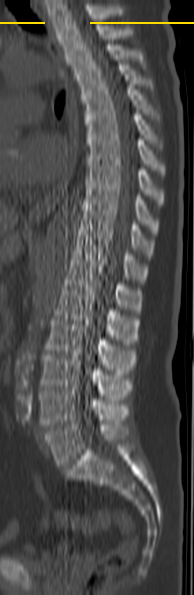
The yellow line on this side view shows where the following axial slice lies.
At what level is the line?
Level: T1.
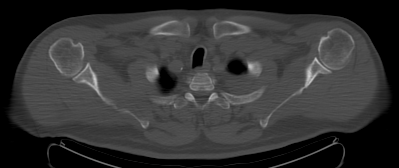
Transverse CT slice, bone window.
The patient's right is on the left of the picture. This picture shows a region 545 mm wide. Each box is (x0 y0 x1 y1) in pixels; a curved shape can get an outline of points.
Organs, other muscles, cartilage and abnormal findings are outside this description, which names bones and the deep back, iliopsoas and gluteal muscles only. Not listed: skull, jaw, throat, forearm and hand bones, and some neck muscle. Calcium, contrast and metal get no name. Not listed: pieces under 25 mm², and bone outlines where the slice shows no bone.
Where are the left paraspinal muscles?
At (205 105 229 127).
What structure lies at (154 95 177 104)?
Right rib 2.
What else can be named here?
Right paraspinal muscles: (173 105 197 129)
Left rib 2: (220 89 262 104)
Part of T2: (209 93 228 108) and (174 93 193 108)
T1: (189 73 213 90)
Left clavicle: (214 21 249 37)
Left humerus: (318 28 353 69)
Left rib 1: (248 60 260 75)
Right clavicle: (151 21 188 34)
Right scapula: outline 88,62 97,74 101,92 108,98 115,98 117,104 140,120 146,121 146,126 142,126 131,114 118,111 111,104 105,103 92,88 73,79
Right humerus: (49 38 84 76)
Left scapula: outline 314,57 317,57 331,71 325,74 319,73 300,94 292,96 283,103 263,126 260,120 303,85 305,67
Right rib 1: (146 67 158 82)